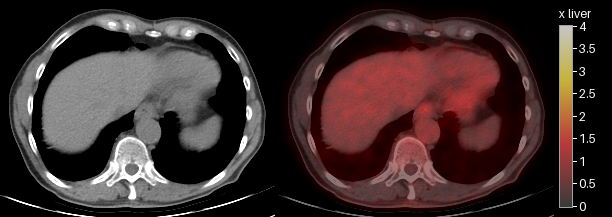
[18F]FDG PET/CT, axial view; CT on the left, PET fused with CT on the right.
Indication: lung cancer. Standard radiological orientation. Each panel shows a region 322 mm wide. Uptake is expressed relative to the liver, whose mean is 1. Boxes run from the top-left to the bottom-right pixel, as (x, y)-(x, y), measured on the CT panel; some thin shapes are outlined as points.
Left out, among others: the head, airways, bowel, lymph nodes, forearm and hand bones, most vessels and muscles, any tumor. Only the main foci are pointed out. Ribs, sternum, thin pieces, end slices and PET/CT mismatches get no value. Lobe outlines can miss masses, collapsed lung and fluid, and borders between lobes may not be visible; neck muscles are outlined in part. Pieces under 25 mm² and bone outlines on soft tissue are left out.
Lower chest and upper abdomen.
[{"structure": "liver", "location": "(48, 54)-(151, 141)", "uptake": "mean uptake on this slice 1.0 times the whole liver's mean"}, {"structure": "left lower lobe", "location": "(152, 112)-(245, 182)", "uptake": "mean uptake 0.4 times the liver's"}, {"structure": "right lower lobe", "location": "outline (43, 72) (54, 73) (42, 94) (40, 112) (41, 140) (50, 149) (66, 154) (86, 150) (95, 143) (102, 129) (133, 112) (132, 126) (121, 130) (114, 137) (104, 167) (96, 175) (81, 180) (65, 180) (55, 176) (46, 166) (32, 131) (33, 101)"}, {"structure": "right middle lobe", "location": "(45, 27)-(132, 72) and (139, 44)-(143, 47)", "uptake": "mean uptake 0.1 times the liver's"}, {"structure": "left upper lobe", "location": "(196, 35)-(245, 113)", "uptake": "mean uptake 0.2 times the liver's"}, {"structure": "myocardium", "location": "(179, 58)-(221, 104)"}, {"structure": "left ventricle", "location": "(198, 65)-(214, 83)"}, {"structure": "right ventricle", "location": "(159, 51)-(202, 83)", "uptake": "mean uptake 0.9 times the liver's"}, {"structure": "aorta", "location": "(136, 118)-(160, 143)", "uptake": "mean uptake 0.9 times the liver's"}, {"structure": "inferior vena cava", "location": "(115, 100)-(138, 112)"}, {"structure": "left deep back muscles", "location": "(136, 182)-(181, 199)", "uptake": "mean uptake 0.3 times the liver's"}, {"structure": "right deep back muscles", "location": "(81, 183)-(127, 198)", "uptake": "mean uptake 0.3 times the liver's"}, {"structure": "vertebrae (parts of two levels)", "location": "(106, 137)-(155, 186) and (129, 186)-(135, 198)", "uptake": "mean uptake 0.8 times the liver's"}, {"structure": "right ribs", "location": "(52, 34)-(67, 49) and (36, 65)-(44, 79) and (28, 97)-(32, 113) and (29, 134)-(36, 152) and (93, 163)-(115, 182) and (47, 173)-(69, 188)"}, {"structure": "left ribs", "location": "(228, 49)-(239, 62) and (243, 77)-(249, 90) and (246, 107)-(250, 120) and (239, 137)-(246, 152) and (149, 164)-(166, 182) and (204, 172)-(224, 186)"}]